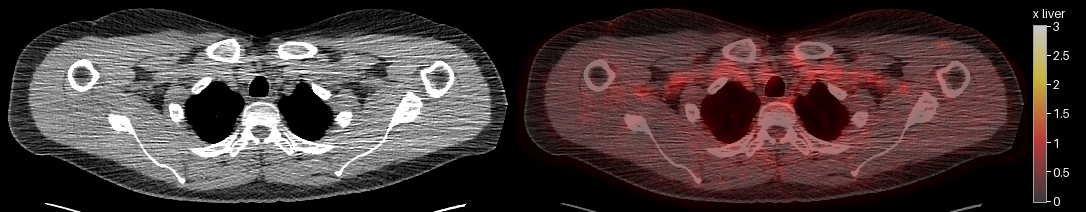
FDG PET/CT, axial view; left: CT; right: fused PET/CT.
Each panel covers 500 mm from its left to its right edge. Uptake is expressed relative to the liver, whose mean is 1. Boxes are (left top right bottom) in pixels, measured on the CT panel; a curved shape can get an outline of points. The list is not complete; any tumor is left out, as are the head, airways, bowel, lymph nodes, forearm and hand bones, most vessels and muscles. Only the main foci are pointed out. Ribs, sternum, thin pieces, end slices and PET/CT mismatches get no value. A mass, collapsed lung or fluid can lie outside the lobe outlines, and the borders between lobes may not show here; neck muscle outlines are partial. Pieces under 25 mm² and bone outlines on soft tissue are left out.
The slice passes through the thoracic inlet.
The left upper lobe is at (281 87 324 138), mean uptake 0.2 times the liver's. The right upper lobe is at (193 84 241 141), mean uptake 0.3 times the liver's. The left deep back muscles are at (264 147 291 173), mean uptake 0.5 times the liver's. Right deep back muscles, (228 147 257 175), mean uptake 0.5 times the liver's. Left clavicle (278 42 317 59): mean uptake 0.3 times the liver's. The right clavicle is at (206 40 239 62), mean uptake 0.3 times the liver's. Left humerus, (420 61 454 97), mean uptake 0.3 times the liver's. Right humerus (67 59 98 91): mean uptake 0.2 times the liver's. Left scapula outline 407,92 420,99 418,114 412,120 394,126 376,148 355,158 383,138 and (336 162 349 175): mean uptake 0.4 times the liver's. The right scapula is at outline 112,112 116,112 117,113 123,114 128,119 138,140 146,152 157,162 163,165 165,165 174,170 176,173 182,179 183,179 183,181 182,182 179,181 175,174 168,167 160,166 156,164 150,158 149,158 141,147 140,144 131,134 127,132 117,132 113,128 109,121 109,114, mean uptake 0.4 times the liver's. Vertebrae (parts of two levels), (243 102 279 124) and (231 126 257 155) and (264 128 293 153), mean uptake 0.6 times the liver's. Right ribs at (192 77 210 92) and (169 103 182 121) and outline 236,132 238,133 235,139 225,152 214,156 203,156 192,152 192,148 214,145. Left ribs: (312 85 330 98) and (337 111 351 125) and outline 281,128 308,142 323,143 333,147 320,153 304,152 295,148.